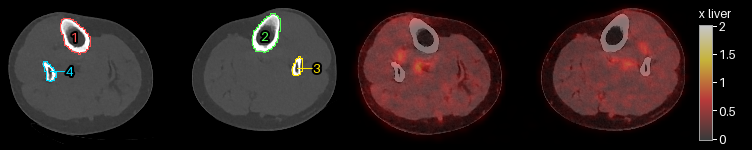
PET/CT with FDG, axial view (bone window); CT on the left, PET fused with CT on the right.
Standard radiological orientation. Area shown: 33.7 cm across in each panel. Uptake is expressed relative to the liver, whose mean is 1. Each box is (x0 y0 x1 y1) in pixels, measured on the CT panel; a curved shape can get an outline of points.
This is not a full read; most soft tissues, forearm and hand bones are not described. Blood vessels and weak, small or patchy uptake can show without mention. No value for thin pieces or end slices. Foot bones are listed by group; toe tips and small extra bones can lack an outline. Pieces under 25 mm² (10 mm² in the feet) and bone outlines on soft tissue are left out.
The slice passes through the lower legs.
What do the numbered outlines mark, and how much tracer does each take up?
1: right tibia, mean uptake 0.1 times the liver's
2: left tibia, mean uptake 0.1 times the liver's
3: left fibula
4: right fibula